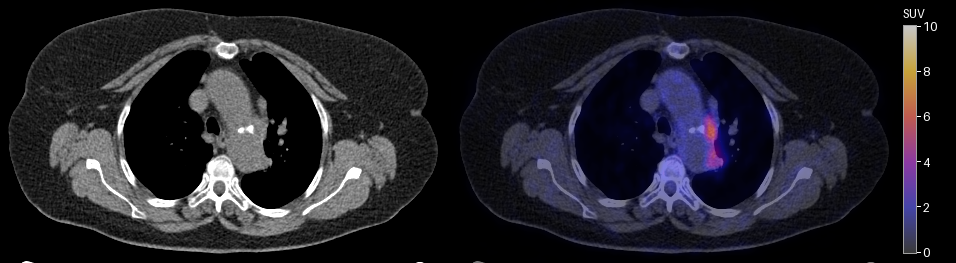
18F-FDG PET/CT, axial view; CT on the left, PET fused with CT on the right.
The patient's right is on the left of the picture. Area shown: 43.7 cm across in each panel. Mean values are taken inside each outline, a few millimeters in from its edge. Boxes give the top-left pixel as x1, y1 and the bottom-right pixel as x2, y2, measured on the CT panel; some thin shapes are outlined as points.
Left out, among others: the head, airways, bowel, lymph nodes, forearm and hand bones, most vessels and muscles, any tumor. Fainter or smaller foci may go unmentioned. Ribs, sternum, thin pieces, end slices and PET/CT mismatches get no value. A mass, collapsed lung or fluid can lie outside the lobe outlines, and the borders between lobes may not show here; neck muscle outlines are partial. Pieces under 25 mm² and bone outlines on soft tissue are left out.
Chest.
Left lower lobe x1=243 y1=170 x2=308 y2=208: SUVmean 0.4. The left upper lobe is at x1=240 y1=53 x2=320 y2=183, SUVmean 0.4. Right upper lobe, x1=124 y1=52 x2=211 y2=199, SUVmean 0.3. Aorta x1=209 y1=70 x2=265 y2=172: SUVmean 1.3. Left deep back muscles, x1=223 y1=201 x2=249 y2=222, SUVmean 0.5. Right deep back muscles, x1=186 y1=200 x2=214 y2=217, SUVmean 0.6. Left scapula at outline 353,167 360,169 358,177 346,180 332,196 303,213 309,206 333,193 339,187 347,172. The right scapula is at outline 88,159 93,159 98,162 105,182 141,212 142,215 132,215 131,207 128,202 111,191 104,184 99,172 96,169 88,168 86,166 86,161. The sternum is at x1=216 y1=42 x2=237 y2=57. The vertebrae (parts of two levels) are at x1=207 y1=155 x2=234 y2=177 and outline 210,176 229,178 229,186 246,208 240,208 231,199 215,200 211,197 190,206 190,201 207,188 and x1=215 y1=201 x2=220 y2=211. Right ribs: x1=118 y1=106 x2=129 y2=135 and x1=121 y1=160 x2=134 y2=185 and x1=195 y1=174 x2=207 y2=194 and x1=149 y1=198 x2=177 y2=206. Left ribs at x1=314 y1=96 x2=326 y2=134 and x1=306 y1=169 x2=322 y2=197 and outline 234,178 242,193 253,205 256,204 263,209 288,211 282,216 267,216 258,212 253,206 247,207 232,187 231,183.
A focus of increased uptake lies in the chest, left of the midline, next to the left upper lobe and the aorta, at x1=255 y1=114 x2=274 y2=166; peak SUV 6.1 in this picture.